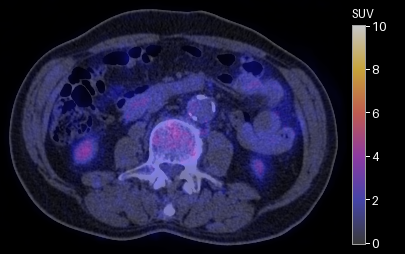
[18F]FDG PET/CT, axial view; PET fused with CT.
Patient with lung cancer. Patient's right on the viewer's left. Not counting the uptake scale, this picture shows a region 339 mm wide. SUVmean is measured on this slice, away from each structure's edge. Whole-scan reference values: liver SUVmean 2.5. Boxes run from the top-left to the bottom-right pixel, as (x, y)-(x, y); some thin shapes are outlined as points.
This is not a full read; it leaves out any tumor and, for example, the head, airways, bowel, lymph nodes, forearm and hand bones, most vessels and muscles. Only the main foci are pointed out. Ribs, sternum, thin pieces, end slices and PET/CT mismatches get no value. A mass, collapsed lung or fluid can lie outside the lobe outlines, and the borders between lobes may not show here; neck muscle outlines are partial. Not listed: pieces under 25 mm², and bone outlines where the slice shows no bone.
Abdominal level.
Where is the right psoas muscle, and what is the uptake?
At (114, 123)-(144, 165); mean SUV 0.9.
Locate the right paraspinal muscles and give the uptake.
At (89, 182)-(162, 222); mean SUV 0.8.
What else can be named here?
Left paraspinal muscles: (177, 190)-(247, 229); mean SUV 0.8
Right kidney: (74, 139)-(97, 162); mean SUV 3.5, above the liver
Vertebrae (parts of two levels): outline (172, 119) (181, 120) (196, 130) (201, 140) (196, 167) (221, 185) (202, 178) (199, 190) (194, 192) (188, 180) (178, 176) (185, 166) (168, 161) (157, 163) (170, 180) (168, 182) (159, 175) (153, 181) (136, 175) (118, 178) (148, 161) (152, 130) (158, 123) and (154, 177)-(164, 187) and (183, 183)-(190, 192) and (165, 205)-(173, 215); mean SUV 2.5
IVC: (148, 102)-(162, 112)
Left kidney: (251, 159)-(262, 173)
Aorta: (186, 94)-(214, 121); mean SUV 1.9, below the liver
Left psoas muscle: (206, 133)-(230, 175); mean SUV 0.9